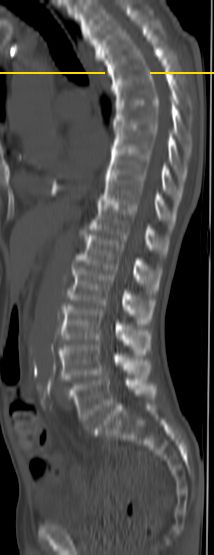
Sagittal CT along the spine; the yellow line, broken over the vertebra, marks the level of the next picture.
The line crosses the T6 vertebral body.
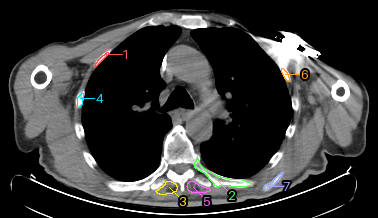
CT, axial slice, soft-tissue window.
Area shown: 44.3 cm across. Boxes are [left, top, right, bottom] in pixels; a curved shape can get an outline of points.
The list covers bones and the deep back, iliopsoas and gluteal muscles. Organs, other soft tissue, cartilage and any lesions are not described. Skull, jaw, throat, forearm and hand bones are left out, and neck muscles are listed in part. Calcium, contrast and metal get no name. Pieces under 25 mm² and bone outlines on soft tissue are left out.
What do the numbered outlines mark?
1: right rib 3
2: left rib 7
3: right paraspinal muscles
4: right rib 4
5: left paraspinal muscles
6: left rib 3
7: left scapula
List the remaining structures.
T6: [164, 134, 195, 163] and [169, 175, 192, 189]
Part of T7: [167, 170, 193, 177] and [196, 178, 210, 186] and [151, 179, 163, 188]
Left rib 2: [229, 21, 259, 40]
Left rib 4: [292, 99, 297, 111]
Left rib 5: [286, 126, 294, 138]
Left rib 6: [269, 153, 281, 167]
Right rib 2: [140, 20, 151, 27]
Right rib 5: [76, 125, 84, 139]
Right rib 6: [84, 153, 95, 167]
Right rib 7: outline 162,159 167,165 166,170 147,189 116,190 110,186 114,182 136,182 148,177 160,166
Sternum: [178, 16, 206, 28]
Left humerus: [331, 79, 349, 100]
Right humerus: [31, 65, 51, 88]